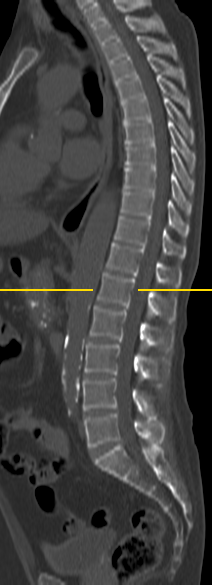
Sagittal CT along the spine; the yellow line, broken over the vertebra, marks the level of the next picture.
Level: L1.
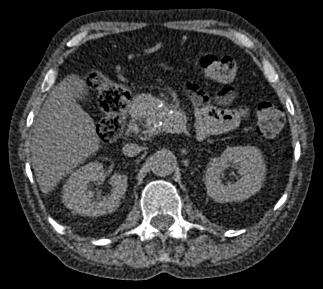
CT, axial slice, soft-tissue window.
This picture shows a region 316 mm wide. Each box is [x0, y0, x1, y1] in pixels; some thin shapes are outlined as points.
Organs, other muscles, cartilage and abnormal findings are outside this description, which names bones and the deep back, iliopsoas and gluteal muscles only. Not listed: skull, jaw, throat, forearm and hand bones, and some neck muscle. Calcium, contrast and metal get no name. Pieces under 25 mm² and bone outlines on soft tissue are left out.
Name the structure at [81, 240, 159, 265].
Right deep back muscles.
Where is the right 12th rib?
At [92, 240, 109, 245].
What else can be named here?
Part of T12: [172, 232, 177, 237]
Left deep back muscles: [172, 233, 243, 265]
Right 11th rib: [49, 218, 62, 232]
Right 8th rib: [43, 74, 52, 88]
Left 10th rib: [295, 141, 299, 159]
Left 12th rib: [226, 229, 245, 236]
Right psoas: [129, 207, 137, 222]
Left 9th rib: [286, 98, 293, 112]
L1 vertebra: outline 160,180 176,189 182,219 202,229 189,228 185,237 181,237 176,229 169,229 175,218 168,212 157,212 148,221 157,231 150,231 143,240 136,232 126,234 143,222 141,195 144,187
Right 9th rib: [27, 110, 32, 125]
Left 11th rib: [275, 195, 286, 208]
Right 10th rib: [26, 163, 31, 180]